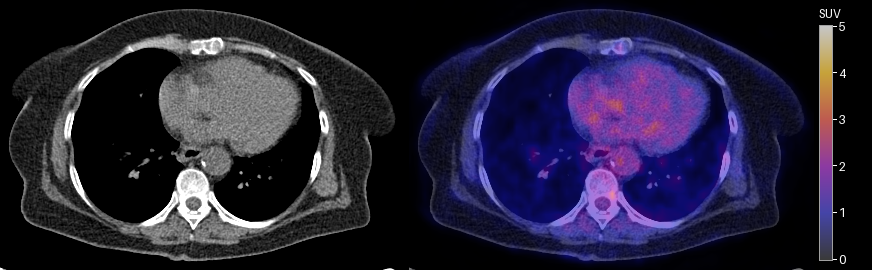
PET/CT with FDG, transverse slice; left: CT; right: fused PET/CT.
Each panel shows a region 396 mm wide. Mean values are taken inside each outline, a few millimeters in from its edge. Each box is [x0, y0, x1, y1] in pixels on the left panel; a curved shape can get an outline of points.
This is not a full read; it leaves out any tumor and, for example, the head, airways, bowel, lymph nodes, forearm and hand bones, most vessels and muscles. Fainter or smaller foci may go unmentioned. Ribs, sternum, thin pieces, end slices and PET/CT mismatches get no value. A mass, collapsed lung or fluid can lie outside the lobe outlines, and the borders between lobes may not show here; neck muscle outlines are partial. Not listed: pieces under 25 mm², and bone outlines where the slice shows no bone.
The slice passes through the chest.
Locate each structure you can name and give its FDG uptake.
| Structure | Location | Uptake |
|---|---|---|
| lower lobe of the left lung | [214, 145, 313, 220] | mean SUV 0.9 |
| lower lobe of the right lung | [73, 115, 181, 221] | mean SUV 0.8 |
| middle lobe of the right lung | [76, 48, 176, 132] | mean SUV 0.5 |
| upper lobe of the left lung | [279, 85, 319, 151] | mean SUV 0.6 |
| heart muscle | outline 262,75 279,76 289,81 295,88 296,109 286,131 275,143 258,151 247,151 239,146 239,141 255,141 266,136 284,115 287,95 273,83 260,84 241,97 220,92 245,79 | mean SUV 1.4 |
| left atrium | [190, 115, 238, 141] | mean SUV 1.8 |
| right atrium | [157, 73, 201, 131] | mean SUV 1.8 |
| left ventricle | [213, 84, 286, 140] | mean SUV 1.7 |
| right ventricle | [191, 56, 266, 94] | mean SUV 1.5 |
| aorta | [202, 147, 230, 175] | mean SUV 1.9 |
| left paraspinal muscles | [197, 218, 238, 238] | mean SUV 1.1 |
| right paraspinal muscles | [153, 218, 187, 238] | mean SUV 1.3 |
| sternum | [188, 39, 217, 53] | - |
| vertebrae (parts of two levels) | [177, 168, 209, 211] and [179, 212, 207, 228] | - |
| right ribs | [127, 45, 132, 51] and [79, 70, 96, 89] and [65, 113, 73, 138] and [71, 167, 92, 208] and outline 174,192 177,203 164,219 153,224 140,225 157,215 169,203 | - |
| left ribs | [299, 68, 315, 84] and [319, 112, 327, 134] and [310, 153, 319, 183] and outline 210,193 226,211 239,219 248,222 272,221 262,226 248,227 225,220 210,203 | - |